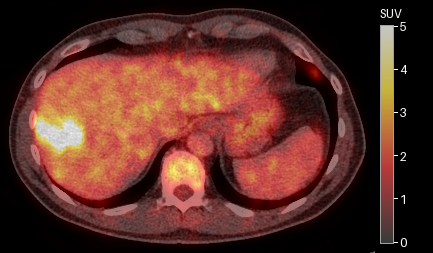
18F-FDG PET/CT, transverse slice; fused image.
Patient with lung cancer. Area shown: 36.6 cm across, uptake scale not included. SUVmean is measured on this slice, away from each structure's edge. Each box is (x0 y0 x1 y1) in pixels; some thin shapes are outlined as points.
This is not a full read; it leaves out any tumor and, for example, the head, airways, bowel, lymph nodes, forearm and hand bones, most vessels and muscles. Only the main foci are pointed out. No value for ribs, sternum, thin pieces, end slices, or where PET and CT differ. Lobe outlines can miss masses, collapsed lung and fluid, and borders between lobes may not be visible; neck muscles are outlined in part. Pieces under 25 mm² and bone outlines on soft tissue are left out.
Level of the lung bases and upper abdomen.
[{"structure": "liver", "location": "(37 53 262 198)", "uptake": "SUVmean 2.2"}, {"structure": "left lower lobe", "location": "outline 328,82 335,92 336,137 330,160 316,185 302,197 273,208 246,206 226,198 212,177 211,170 217,161 228,185 257,204 262,200 282,203 299,195 317,178 328,158 332,122 325,98 317,87"}, {"structure": "right lower lobe", "location": "outline 169,142 171,145 162,153 158,174 151,185 133,202 105,208 112,196 130,189 148,174 160,150"}, {"structure": "right middle lobe", "location": "outline 111,39 116,39 122,45 63,63 68,56"}, {"structure": "left upper lobe", "location": "(296 58 327 86)"}, {"structure": "spleen", "location": "(232 126 321 198)", "uptake": "SUVmean 1.8"}, {"structure": "stomach", "location": "(212 98 279 155)", "uptake": "SUVmean 2.0"}, {"structure": "right ventricle", "location": "(226 50 275 80)", "uptake": "SUVmean 1.2"}, {"structure": "aorta", "location": "(188 133 213 155)", "uptake": "SUVmean 1.7"}, {"structure": "inferior vena cava", "location": "(155 121 173 137)"}, {"structure": "left deep back muscles", "location": "(186 207 248 231)", "uptake": "SUVmean 0.8"}, {"structure": "right deep back muscles", "location": "(123 206 179 229)", "uptake": "SUVmean 0.8"}, {"structure": "vertebra", "location": "(157 152 210 211)", "uptake": "SUVmean 2.8"}, {"structure": "right ribs", "location": "(62 42 84 57) and (34 72 44 88) and (29 112 34 128) and (31 146 39 165) and (54 187 74 205) and (104 204 136 214)"}, {"structure": "left ribs", "location": "(293 43 311 61) and (331 76 341 94) and (339 119 344 135) and (326 155 336 174) and (282 198 304 212) and (226 203 253 216)"}]
There is increased uptake at (36 118 82 151) (peak above SUV 5, the top of the scale).